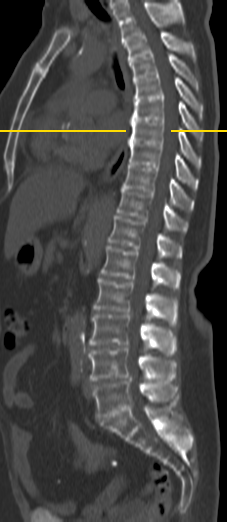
The yellow line on this side view shows where the following axial slice lies.
Level: T8.
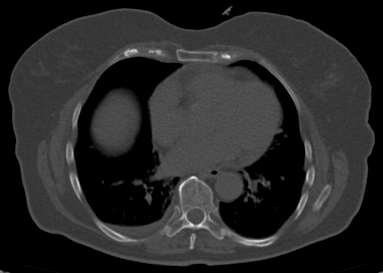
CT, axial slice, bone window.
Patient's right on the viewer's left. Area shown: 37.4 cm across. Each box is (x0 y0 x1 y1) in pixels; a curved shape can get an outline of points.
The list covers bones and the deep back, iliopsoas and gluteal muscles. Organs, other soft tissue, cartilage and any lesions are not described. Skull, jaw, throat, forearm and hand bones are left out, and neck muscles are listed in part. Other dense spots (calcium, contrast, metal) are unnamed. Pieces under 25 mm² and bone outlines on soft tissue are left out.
| Structure | Location |
|---|---|
| part of T7 | (190 234 195 248) |
| T8 vertebra | (167 177 222 239) |
| left 4th rib | (265 64 299 111) |
| left 5th rib | (305 141 310 160) |
| left 6th rib | (305 167 313 186) |
| left 7th rib | (294 193 307 219) |
| left 8th rib | outline 217,223 233,234 249,240 266,240 276,237 267,245 245,245 225,235 and (213 208 216 218) |
| right 4th rib | (110 49 136 65) |
| right 5th rib | (73 104 79 128) |
| right 6th rib | (66 143 73 163) |
| right 7th rib | (70 173 81 202) |
| right 8th rib | (96 221 148 242) and (158 210 178 234) |
| sternum | (175 49 212 61) |
| left scapula | (314 185 330 209) |
| left deep back muscles | (197 232 229 249) |
| right deep back muscles | (153 232 189 248) |